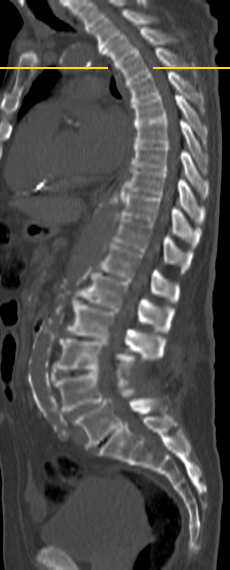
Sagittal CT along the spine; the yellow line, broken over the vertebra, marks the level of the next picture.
The slice is at T4.
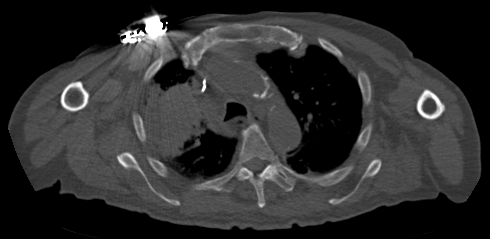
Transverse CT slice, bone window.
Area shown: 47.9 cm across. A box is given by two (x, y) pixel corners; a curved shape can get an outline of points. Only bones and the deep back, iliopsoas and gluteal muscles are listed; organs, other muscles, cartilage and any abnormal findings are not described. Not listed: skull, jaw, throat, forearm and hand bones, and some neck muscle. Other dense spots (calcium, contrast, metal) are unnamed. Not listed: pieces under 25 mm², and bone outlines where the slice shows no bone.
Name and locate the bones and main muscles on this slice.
Anatomy:
T4 vertebra: (241, 127)-(272, 160) and outline (238, 174) (251, 175) (255, 180) (269, 175) (263, 181) (265, 203) (261, 207) (258, 205) (258, 194) (255, 186) (248, 179) (239, 179)
Part of T5: outline (269, 164) (272, 164) (275, 171) (292, 184) (291, 190) (282, 188) (270, 179) (269, 174) (259, 176) and (239, 168)-(252, 174)
Sternum: (213, 24)-(272, 45)
Left humerus: (416, 89)-(444, 119)
Right humerus: (60, 81)-(88, 111)
Left scapula: outline (373, 158) (380, 160) (379, 170) (366, 179) (366, 185) (356, 196) (348, 197) (336, 204) (331, 203) (330, 199) (342, 198) (351, 191)
Right scapula: outline (125, 151) (132, 154) (157, 192) (179, 203) (175, 205) (167, 202) (149, 187) (137, 170) (124, 168) (117, 156)
Left deep back muscles: (266, 183)-(289, 203)
Right deep back muscles: (226, 183)-(254, 203)
Right ribs: (187, 39)-(205, 66) and (144, 58)-(161, 80) and (133, 114)-(144, 142) and (149, 157)-(166, 176) and outline (238, 161) (239, 165) (235, 174) (220, 189) (196, 188) (198, 184) (224, 177)
Left ribs: (287, 32)-(302, 50) and (318, 38)-(342, 57) and (358, 72)-(369, 103) and (356, 124)-(371, 150) and outline (276, 157) (282, 165) (304, 177) (321, 177) (349, 166) (351, 170) (342, 179) (329, 185) (298, 177) (293, 181) (279, 171) (275, 163)